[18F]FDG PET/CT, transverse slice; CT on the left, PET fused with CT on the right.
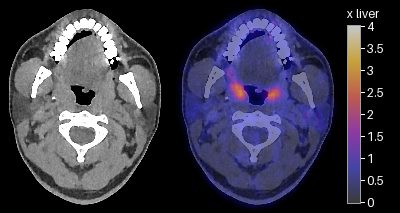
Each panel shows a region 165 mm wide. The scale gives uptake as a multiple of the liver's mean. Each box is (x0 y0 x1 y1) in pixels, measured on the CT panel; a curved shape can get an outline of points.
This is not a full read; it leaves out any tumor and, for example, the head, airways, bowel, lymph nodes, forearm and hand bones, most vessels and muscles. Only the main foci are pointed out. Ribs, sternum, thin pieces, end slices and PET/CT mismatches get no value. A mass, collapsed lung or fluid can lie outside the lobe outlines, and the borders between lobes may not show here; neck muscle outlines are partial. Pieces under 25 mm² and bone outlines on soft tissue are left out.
Level of the upper cervical spine.
Cervical vertebra, (71 110 96 126) and outline 62,113 67,115 64,121 68,137 80,145 94,140 97,130 103,126 103,118 111,124 104,140 89,149 81,163 75,161 77,153 74,147 57,131, about 0.6 x liver.
Focal uptake at the level of the upper neck, right of the midline, in front of the spine, at (57 81 73 100): up to 2.9 x liver. Focal uptake at the level of the upper neck, left of the midline, in front of the spine, at (93 87 107 100): up to 2.7 x liver.